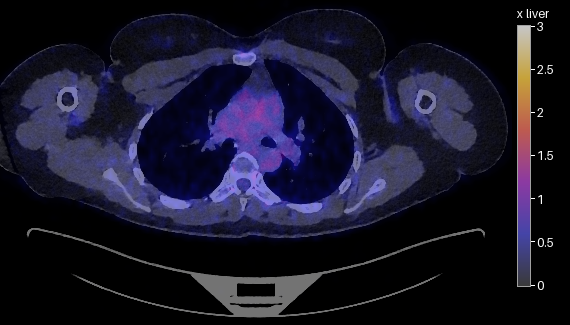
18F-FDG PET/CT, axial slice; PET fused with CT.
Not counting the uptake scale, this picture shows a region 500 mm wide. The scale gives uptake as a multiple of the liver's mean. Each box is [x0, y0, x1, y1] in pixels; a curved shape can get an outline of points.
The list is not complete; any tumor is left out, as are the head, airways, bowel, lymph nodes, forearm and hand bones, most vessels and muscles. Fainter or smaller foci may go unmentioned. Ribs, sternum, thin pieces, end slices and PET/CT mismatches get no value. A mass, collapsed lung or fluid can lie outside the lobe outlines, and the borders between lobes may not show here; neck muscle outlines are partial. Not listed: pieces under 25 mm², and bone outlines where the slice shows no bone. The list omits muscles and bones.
Thoracic level.
Lower lobe of the left lung [264, 156, 344, 204]: about 0.2 x liver. The lower lobe of the right lung is at [152, 148, 235, 200], about 0.2 x liver. The upper lobe of the left lung is at [265, 59, 354, 177], about 0.2 x liver. Upper lobe of the right lung, [136, 64, 251, 181], about 0.2 x liver. The aorta is at [258, 148, 281, 172] and [236, 101, 251, 110], about 0.8 x liver. Pulmonary artery, [229, 94, 282, 139] and [281, 140, 299, 158], about 0.8 x liver.